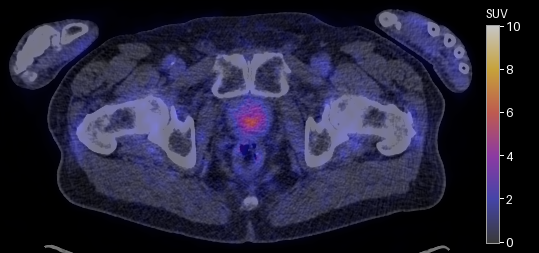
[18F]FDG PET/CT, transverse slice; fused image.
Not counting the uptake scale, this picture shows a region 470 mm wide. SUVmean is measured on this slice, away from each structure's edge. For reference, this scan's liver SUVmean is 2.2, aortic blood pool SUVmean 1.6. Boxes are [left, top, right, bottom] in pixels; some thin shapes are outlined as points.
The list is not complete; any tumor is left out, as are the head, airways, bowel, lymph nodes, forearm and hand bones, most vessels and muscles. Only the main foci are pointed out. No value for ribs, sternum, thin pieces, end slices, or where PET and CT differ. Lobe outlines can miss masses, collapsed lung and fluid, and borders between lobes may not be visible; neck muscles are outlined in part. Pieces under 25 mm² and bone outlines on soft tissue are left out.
Pelvis.
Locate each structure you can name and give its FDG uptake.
| Structure | Location | Uptake |
|---|---|---|
| urinary bladder | [227, 100, 271, 132] | peak SUV 5.8 in this picture |
| left femoral artery | [323, 55, 329, 62] | - |
| right femoral artery | [163, 55, 174, 67] | - |
| left femoral vein | [310, 58, 323, 70] | - |
| right femoral vein | [175, 60, 183, 70] | - |
| left gluteus maximus | [272, 154, 417, 224] | SUVmean 0.6 |
| right gluteus maximus | [83, 157, 226, 222] | SUVmean 0.6 |
| left iliopsoas | [335, 63, 380, 96] | SUVmean 0.8 |
| right iliopsoas | [121, 65, 158, 91] | SUVmean 0.7 |
| left pubic bone | [249, 52, 289, 97] | SUVmean 0.7 |
| left acetabulum and ischium | [304, 115, 348, 167] | SUVmean 0.7 |
| right ischium | [149, 117, 195, 168] | SUVmean 0.6 |
| right pubic bone | [212, 54, 249, 97] | SUVmean 0.7 |
| coccyx or lowest sacrum | [243, 195, 257, 208] | - |
| left femur | [329, 93, 415, 155] | SUVmean 0.7 |
| right femur | [76, 94, 168, 153] | SUVmean 0.8 |
On PET there is increased uptake at [241, 114, 261, 128], in or next to the urinary bladder (peak SUV 5.8 in this picture).